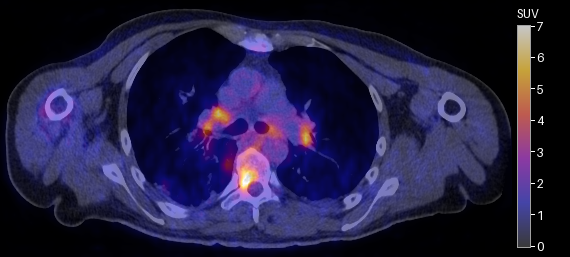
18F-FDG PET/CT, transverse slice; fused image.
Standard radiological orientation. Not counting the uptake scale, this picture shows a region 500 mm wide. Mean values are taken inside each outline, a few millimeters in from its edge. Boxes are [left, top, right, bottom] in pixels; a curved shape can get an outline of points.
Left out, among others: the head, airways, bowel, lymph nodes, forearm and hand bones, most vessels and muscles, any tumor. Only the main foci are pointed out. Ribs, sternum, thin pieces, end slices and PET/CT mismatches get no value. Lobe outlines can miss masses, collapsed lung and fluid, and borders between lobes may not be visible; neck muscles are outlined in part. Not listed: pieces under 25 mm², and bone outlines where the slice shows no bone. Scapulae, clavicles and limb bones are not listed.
Chest.
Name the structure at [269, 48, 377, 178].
Left upper lobe, SUVmean 0.6.
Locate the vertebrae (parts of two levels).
At [238, 148, 254, 161] and [221, 151, 279, 208] and [254, 208, 257, 221].
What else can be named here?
Right ribs: [126, 54, 146, 88] and [121, 131, 130, 155] and [132, 168, 143, 188] and [222, 175, 237, 196] and [158, 202, 187, 216]
Pulmonary artery: [257, 80, 302, 141]; SUVmean 1.6
Right deep back muscles: [215, 203, 251, 225]; SUVmean 1.1
Left lower lobe: [277, 148, 359, 199]; SUVmean 1.0
Sternum: [239, 30, 271, 51]
Aorta: [231, 68, 259, 96] and [263, 139, 288, 162]; SUVmean 1.8
Right upper lobe: [127, 29, 243, 190]; SUVmean 0.6
Right lower lobe: [163, 159, 231, 204]; SUVmean 1.3
Left ribs: [308, 39, 328, 48] and [369, 86, 380, 111] and [377, 137, 384, 155] and [366, 168, 377, 184] and [271, 173, 279, 186] and [345, 194, 360, 208]
Left deep back muscles: [261, 203, 294, 225]; SUVmean 0.9
Increased uptake at the edge of the spine covers [224, 122, 274, 191] (peak above SUV 7, the top of the scale). There is a focus of increased uptake in the chest, right of the midline, next to the right upper lobe (peak SUV 6.3 in this picture), at [201, 105, 231, 138]. A focus of increased uptake lies in the chest, left of the midline, next to the left upper lobe and the pulmonary artery, at [301, 122, 312, 147]; peak SUV 6.2 in this picture.